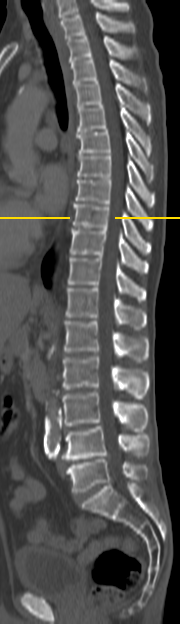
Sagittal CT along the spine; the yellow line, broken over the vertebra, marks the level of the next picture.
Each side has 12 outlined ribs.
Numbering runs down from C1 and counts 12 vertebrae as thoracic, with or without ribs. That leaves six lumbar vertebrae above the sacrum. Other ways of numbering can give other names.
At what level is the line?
Level: T10.
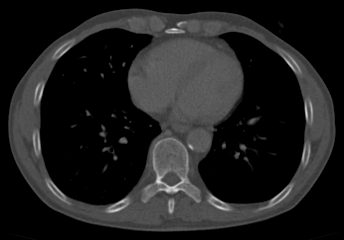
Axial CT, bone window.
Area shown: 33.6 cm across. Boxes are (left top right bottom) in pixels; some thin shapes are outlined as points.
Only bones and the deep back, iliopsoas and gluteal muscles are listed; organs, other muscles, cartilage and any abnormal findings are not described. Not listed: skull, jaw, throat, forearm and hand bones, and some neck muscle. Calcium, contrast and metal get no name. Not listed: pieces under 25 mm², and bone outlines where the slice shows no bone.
Part of T9: (168 198 173 212). The T10 vertebra is at (140 138 201 201). The left 6th rib is at (278 48 300 72). The left 7th rib is at (304 97 312 124). The left 8th rib is at (303 140 309 165). Left 9th rib at (258 182 292 209). Left 10th rib at (206 194 232 210). The right 6th rib is at (53 39 74 58). Right 7th rib: (35 80 43 104). Right 8th rib: (33 130 40 155). Right 9th rib: (45 177 68 202). Right 10th rib at (104 197 131 212). The left deep back muscles are at (176 196 220 219). Right deep back muscles at (126 196 166 219).